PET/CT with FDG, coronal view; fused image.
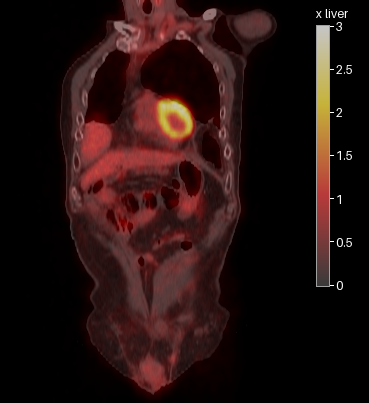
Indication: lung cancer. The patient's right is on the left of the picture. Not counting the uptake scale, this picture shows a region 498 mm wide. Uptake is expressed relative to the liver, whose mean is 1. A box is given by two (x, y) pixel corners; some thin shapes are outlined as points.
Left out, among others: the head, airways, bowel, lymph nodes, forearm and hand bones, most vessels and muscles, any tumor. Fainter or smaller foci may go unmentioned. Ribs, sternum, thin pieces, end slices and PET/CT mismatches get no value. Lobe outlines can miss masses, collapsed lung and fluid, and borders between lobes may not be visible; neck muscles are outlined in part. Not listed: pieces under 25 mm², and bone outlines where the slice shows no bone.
The plane lies in the front part of the trunk.
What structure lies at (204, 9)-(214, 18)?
Left clavicle.
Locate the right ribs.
At (102, 53)-(106, 61) and (91, 69)-(95, 77) and (83, 91)-(87, 105) and (77, 116)-(83, 124) and (75, 131)-(82, 140) and (73, 153)-(79, 168) and (72, 187)-(75, 193).
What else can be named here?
Left thyroid lobe: (149, 6)-(163, 24)
Left upper lobe: (142, 41)-(219, 124); mean uptake 0.2 times the liver's
Sternum: (128, 44)-(137, 49)
Left ribs: (176, 31)-(189, 40) and (198, 47)-(202, 52) and (213, 66)-(218, 71) and (219, 84)-(224, 93) and (220, 106)-(224, 118) and (220, 128)-(225, 136) and (225, 147)-(230, 158) and (225, 172)-(230, 190)
Myocardium: (160, 100)-(192, 136); peak uptake 2.8 times the liver's mean
Stomach: (178, 159)-(204, 196); mean uptake 0.3 times the liver's
Liver: outline (87, 122) (101, 122) (102, 125) (107, 125) (111, 134) (111, 140) (106, 150) (107, 153) (124, 153) (125, 150) (134, 150) (135, 153) (150, 153) (151, 150) (156, 150) (157, 153) (180, 156) (180, 161) (171, 161) (170, 165) (135, 165) (134, 168) (124, 168) (123, 165) (116, 165) (112, 174) (107, 174) (106, 177) (98, 177) (97, 180) (94, 180) (93, 183) (86, 187) (86, 190) (83, 190) (81, 186) (82, 175) (94, 165) (93, 161) (90, 161) (89, 165) (82, 165) (80, 155); here 0.9 times the whole liver's mean
Pancreas: (143, 169)-(164, 174)
Right middle lobe: (85, 103)-(120, 121); mean uptake 0.3 times the liver's
Left ventricle: (166, 106)-(189, 133); mean uptake 1.3 times the liver's
Right ventricle: (135, 94)-(178, 146); mean uptake 0.8 times the liver's
Right clavicle: (116, 22)-(139, 43); mean uptake 0.5 times the liver's
Right upper lobe: (88, 50)-(128, 111); mean uptake 0.2 times the liver's